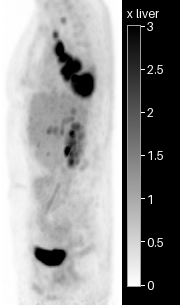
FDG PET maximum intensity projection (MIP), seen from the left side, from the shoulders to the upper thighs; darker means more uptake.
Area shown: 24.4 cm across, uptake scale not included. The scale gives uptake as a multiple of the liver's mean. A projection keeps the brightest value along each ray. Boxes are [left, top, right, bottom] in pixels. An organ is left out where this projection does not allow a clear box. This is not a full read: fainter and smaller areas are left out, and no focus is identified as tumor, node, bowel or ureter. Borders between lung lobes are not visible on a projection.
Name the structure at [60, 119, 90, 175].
Kidney region, peak above 3 times the liver's mean, the top of the scale.
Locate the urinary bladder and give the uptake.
At [33, 247, 66, 268]; peak above 3 times the liver's mean, the top of the scale.
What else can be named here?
Liver: [25, 89, 89, 178]; projected value about 1.1 x the liver's mean
An area of increased uptake lies at the level of the chest, covering [51, 29, 95, 100]; peak above 3 times the liver's mean, the top of the scale.